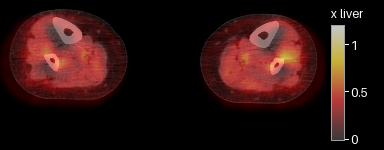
PET/CT with FDG, axial slice; fused image.
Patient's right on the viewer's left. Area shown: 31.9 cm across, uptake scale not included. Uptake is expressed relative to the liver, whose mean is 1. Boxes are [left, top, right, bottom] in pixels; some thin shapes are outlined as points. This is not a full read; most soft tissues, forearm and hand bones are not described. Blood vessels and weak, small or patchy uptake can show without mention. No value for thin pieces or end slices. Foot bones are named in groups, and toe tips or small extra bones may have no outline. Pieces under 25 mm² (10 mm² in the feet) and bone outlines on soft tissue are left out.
Lower legs.
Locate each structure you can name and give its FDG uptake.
| Structure | Location | Uptake |
|---|---|---|
| left fibula | [270, 58, 283, 74] | - |
| right fibula | [44, 53, 58, 70] | - |
| left tibia | [250, 21, 278, 47] | mean uptake 0.2 times the liver's |
| right tibia | [52, 17, 81, 44] | mean uptake 0.2 times the liver's |